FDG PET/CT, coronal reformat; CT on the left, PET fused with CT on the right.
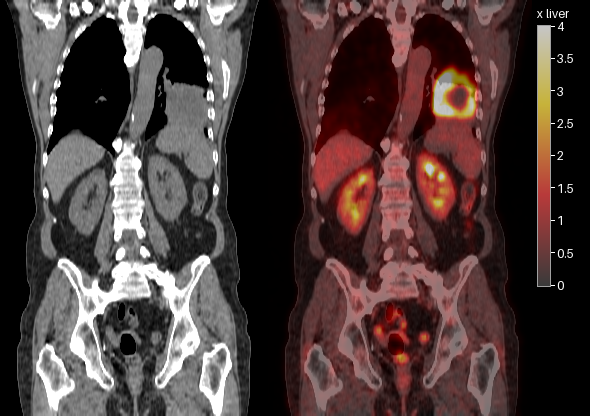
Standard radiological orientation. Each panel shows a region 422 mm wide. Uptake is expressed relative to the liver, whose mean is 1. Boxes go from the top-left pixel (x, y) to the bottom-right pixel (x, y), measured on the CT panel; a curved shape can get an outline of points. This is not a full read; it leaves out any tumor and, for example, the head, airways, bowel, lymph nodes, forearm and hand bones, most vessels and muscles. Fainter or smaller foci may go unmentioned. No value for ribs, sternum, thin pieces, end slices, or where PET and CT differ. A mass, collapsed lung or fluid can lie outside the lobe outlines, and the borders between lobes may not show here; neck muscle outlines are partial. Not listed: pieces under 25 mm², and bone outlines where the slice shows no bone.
The plane lies in the back part of the trunk.
The left kidney is at (147, 153) to (186, 221), mean uptake 1.8 times the liver's. Right kidney, (69, 169) to (105, 234), mean uptake 1.8 times the liver's. Liver, (46, 131) to (103, 202), here 1.1 times the whole liver's mean. The left lower lobe is at outline (159, 78) (162, 78) (163, 81) (163, 96) (160, 105) (163, 115) (170, 121) (167, 121) (155, 133) (150, 133) (149, 137) (146, 137) (147, 125) (153, 115) (157, 84) (157, 87) (160, 87) and (161, 47) to (172, 71) and (144, 41) to (152, 46), mean uptake 0.4 times the liver's. The right lower lobe is at (48, 66) to (129, 152), mean uptake 0.5 times the liver's. Left upper lobe (146, 16) to (206, 74): mean uptake 0.3 times the liver's. Right upper lobe, (60, 16) to (124, 87), mean uptake 0.3 times the liver's. Spleen (156, 125) to (212, 177): mean uptake 0.8 times the liver's. Aorta, (129, 47) to (163, 140), mean uptake 0.8 times the liver's. The left gluteus medius is at (198, 266) to (231, 340), mean uptake 0.4 times the liver's. The right gluteus medius is at (36, 269) to (68, 346), mean uptake 0.4 times the liver's. The left gluteus minimus is at outline (194, 291) (197, 294) (196, 312) (204, 327) (207, 328) (211, 340) (204, 340) (189, 312) (191, 294). Right gluteus minimus: outline (72, 294) (74, 294) (77, 303) (77, 318) (69, 337) (66, 340) (62, 340) (61, 343) (57, 343) (64, 334) (69, 321). Left psoas outline (144, 194) (146, 194) (152, 215) (163, 231) (166, 247) (163, 255) (155, 249) (150, 237) (150, 225) (147, 221): mean uptake 0.4 times the liver's. The left iliacus is at (177, 269) to (189, 287). Right psoas, (96, 200) to (110, 265), mean uptake 0.4 times the liver's. The right iliacus is at (84, 275) to (88, 284). The left ilium, acetabulum and ischium are at outline (199, 256) (208, 256) (209, 262) (199, 275) (188, 300) (188, 312) (196, 328) (199, 340) (192, 352) (189, 352) (188, 356) (184, 357) (180, 368) (168, 378) (164, 387) (156, 387) (155, 375) (161, 372) (166, 365) (169, 341) (175, 324) (175, 316) (169, 306) (169, 291) (173, 278) (174, 287) (177, 291) (182, 291) (183, 288) (186, 288) (191, 281) (193, 263) (199, 259), mean uptake 0.4 times the liver's. The right ilium, acetabulum and ischium are at outline (59, 260) (69, 260) (75, 266) (77, 271) (80, 272) (81, 284) (87, 291) (90, 291) (92, 285) (94, 285) (95, 299) (99, 312) (93, 316) (91, 324) (99, 347) (102, 368) (113, 378) (113, 387) (109, 387) (108, 390) (106, 387) (101, 387) (95, 377) (89, 377) (84, 360) (70, 349) (70, 341) (78, 321) (79, 300) (78, 294) (73, 285) (70, 284) (69, 278) (63, 269) (59, 268), mean uptake 0.5 times the liver's. The sacrum is at (95, 282) to (149, 309) and (156, 272) to (171, 296), mean uptake 0.7 times the liver's. Left clavicle: (175, 0) to (185, 8). The right clavicle is at (82, 0) to (91, 12). Left femur (199, 344) to (231, 415) and (188, 341) to (197, 349): mean uptake 0.2 times the liver's. Right femur, (37, 347) to (74, 415), mean uptake 0.2 times the liver's. Left humerus (208, 0) to (236, 15): mean uptake 0.1 times the liver's. Right humerus (32, 0) to (61, 21): mean uptake 0.2 times the liver's. Left scapula, (222, 63) to (229, 99) and (207, 3) to (223, 24) and (189, 0) to (197, 5), mean uptake 0.4 times the liver's. The right scapula is at (44, 16) to (59, 30) and (70, 3) to (77, 15), mean uptake 0.5 times the liver's. Vertebrae (parts of 14 levels) (126, 0) to (129, 2) and (135, 0) to (139, 2) and (106, 0) to (116, 5) and (136, 0) to (156, 12) and (118, 3) to (128, 12) and (118, 13) to (145, 27) and (124, 31) to (141, 43) and (125, 44) to (140, 58) and (125, 59) to (136, 65) and (117, 141) to (120, 143) and (117, 147) to (138, 162) and (113, 163) to (141, 184) and (113, 188) to (143, 205) and (113, 206) to (141, 227) and (136, 225) to (144, 237) and (114, 228) to (121, 240) and (116, 247) to (124, 259) and (140, 247) to (149, 255) and (125, 263) to (128, 265) and (112, 266) to (160, 284): mean uptake 0.9 times the liver's. Right ribs: (100, 6) to (104, 12) and (107, 13) to (113, 18) and (76, 25) to (84, 37) and (120, 25) to (123, 30) and (63, 50) to (69, 58) and (57, 66) to (62, 74) and (54, 81) to (59, 87) and (50, 97) to (55, 102) and (51, 106) to (55, 118) and (48, 125) to (52, 137) and (43, 153) to (46, 165) and (43, 188) to (47, 199). Left ribs at (147, 13) to (153, 18) and (185, 22) to (193, 30) and (198, 41) to (204, 49) and (204, 56) to (209, 65) and (207, 72) to (212, 80) and (207, 91) to (212, 102) and (208, 109) to (214, 118) and (208, 128) to (212, 140) and (213, 150) to (217, 162) and (213, 185) to (218, 196).
Increased uptake in or close to the left kidney lies at (154, 160) to (169, 177), (164, 197) to (176, 209) and (169, 172) to (177, 180); highest among them: peak above 4 times the liver's mean, the top of the scale. On PET there is increased uptake at (76, 188) to (92, 221) and (85, 172) to (99, 187), in or next to the right kidney (brightest of these: peak uptake 3.7 times the liver's mean).
An area of increased uptake lies in the chest, left of the midline, next to the left lower lobe, covering (163, 66) to (209, 118); peak above 4 times the liver's mean, the top of the scale.
There is also increased uptake at (129, 353) to (137, 362), (109, 328) to (112, 331) and (155, 335) to (157, 337) (highest among them: peak uptake 2.5 times the liver's mean), outside the named organs.